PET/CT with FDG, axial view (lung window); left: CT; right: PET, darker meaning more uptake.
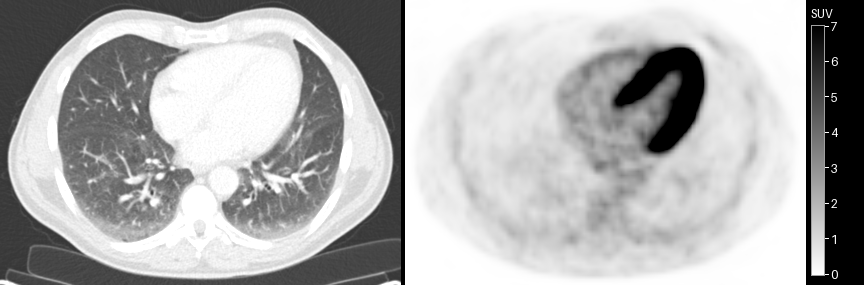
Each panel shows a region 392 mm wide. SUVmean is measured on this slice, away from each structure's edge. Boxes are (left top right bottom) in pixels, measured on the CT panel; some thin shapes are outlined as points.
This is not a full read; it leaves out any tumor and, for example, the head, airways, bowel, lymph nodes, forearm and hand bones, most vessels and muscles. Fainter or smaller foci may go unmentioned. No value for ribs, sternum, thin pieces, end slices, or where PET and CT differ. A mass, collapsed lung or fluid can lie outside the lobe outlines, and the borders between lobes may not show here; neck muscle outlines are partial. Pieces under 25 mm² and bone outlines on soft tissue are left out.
Chest.
[{"structure": "left lower lobe", "location": "(222 119 343 239)", "uptake": "SUVmean about 1.2"}, {"structure": "right lower lobe", "location": "(58 130 194 240)", "uptake": "SUVmean about 1.2"}, {"structure": "right middle lobe", "location": "(58 35 187 140)", "uptake": "SUVmean about 0.7"}, {"structure": "left upper lobe", "location": "(273 39 343 146)", "uptake": "SUVmean about 0.8"}, {"structure": "myocardium", "location": "outline 267,49 281,49 294,58 300,73 300,88 288,122 269,142 250,148 247,141 271,126 284,105 292,83 289,63 280,55 265,58 235,97 218,103 211,111 208,104 245,63", "uptake": "over SUV 7, where the scale ends"}, {"structure": "left atrium", "location": "(181 118 246 163)", "uptake": "SUVmean about 2.7"}, {"structure": "right atrium", "location": "(150 78 204 138)", "uptake": "SUVmean about 2.5"}, {"structure": "left ventricle", "location": "(210 56 291 140)", "uptake": "SUVmean about 6.0"}, {"structure": "right ventricle", "location": "(175 42 266 105)", "uptake": "SUVmean about 3.1"}, {"structure": "aorta", "location": "(208 166 238 195)", "uptake": "SUVmean about 2.6"}, {"structure": "left deep back muscles", "location": "(205 241 252 263)", "uptake": "SUVmean about 1.1"}, {"structure": "right deep back muscles", "location": "(150 241 194 263)", "uptake": "SUVmean about 1.1"}, {"structure": "sternum", "location": "(184 31 216 42)"}, {"structure": "vertebrae (parts of two levels)", "location": "(167 187 218 245) and (187 236 212 249)"}, {"structure": "right ribs", "location": "(88 33 101 49) and (58 69 69 92) and (48 118 57 149) and outline 56,170 63,176 64,182 74,198 75,214 65,202 56,178 and outline 180,214 182,224 158,245 138,251 125,251 113,245 138,243 150,238 170,226"}, {"structure": "left ribs", "location": "(301 32 329 62) and (342 87 351 115) and (339 141 351 172) and outline 335,192 338,192 337,198 326,217 314,231 305,235 309,232 313,220 322,207 and outline 218,215 238,232 266,245 254,247 234,241 216,224"}]